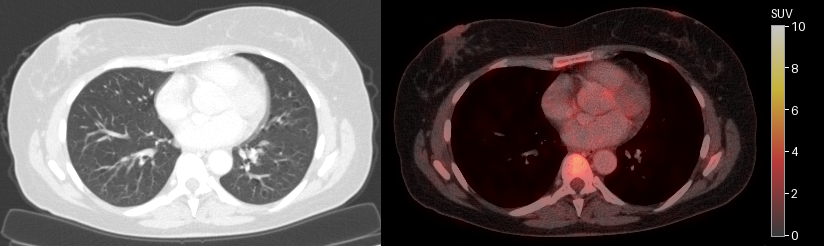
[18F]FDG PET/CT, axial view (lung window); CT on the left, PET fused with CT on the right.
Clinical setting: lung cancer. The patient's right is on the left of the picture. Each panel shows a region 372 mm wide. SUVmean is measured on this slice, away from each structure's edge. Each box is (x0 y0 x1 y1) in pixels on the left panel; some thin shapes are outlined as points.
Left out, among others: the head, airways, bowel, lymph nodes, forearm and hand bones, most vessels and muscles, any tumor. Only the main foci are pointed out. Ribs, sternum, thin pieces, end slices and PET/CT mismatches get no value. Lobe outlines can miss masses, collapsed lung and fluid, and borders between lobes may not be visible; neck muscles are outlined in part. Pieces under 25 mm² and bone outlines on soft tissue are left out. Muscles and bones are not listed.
Chest.
Left lower lobe (220 137 314 204): SUVmean 0.5. Right lower lobe (66 97 180 206): SUVmean 0.5. Right middle lobe (76 67 172 123): SUVmean 0.4. The left upper lobe is at (235 53 317 147), SUVmean 0.4. The myocardium is at (218 77 268 129), SUVmean 1.7. Left atrium, (178 111 242 147), SUVmean 1.7. Right atrium (155 81 188 126): SUVmean 1.5. Left ventricle: (213 96 249 123). Right ventricle, (178 62 245 90), SUVmean 1.4. Aorta (209 150 231 173) and (193 93 209 109): SUVmean 2.0.